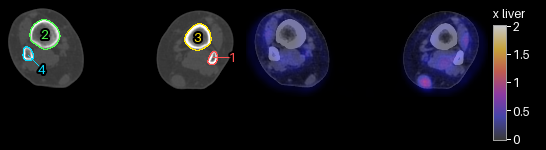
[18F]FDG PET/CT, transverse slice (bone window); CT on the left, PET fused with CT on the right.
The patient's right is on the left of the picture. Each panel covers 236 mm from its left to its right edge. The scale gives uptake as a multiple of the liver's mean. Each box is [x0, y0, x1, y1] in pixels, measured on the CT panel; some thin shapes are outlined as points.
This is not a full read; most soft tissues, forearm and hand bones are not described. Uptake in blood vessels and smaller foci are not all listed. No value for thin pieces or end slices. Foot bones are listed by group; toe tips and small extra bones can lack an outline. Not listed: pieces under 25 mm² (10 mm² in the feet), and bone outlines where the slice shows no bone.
The slice passes through the lower legs.
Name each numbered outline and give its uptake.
1: left fibula
2: right tibia, mean uptake 0.1 times the liver's
3: left tibia, mean uptake 0.1 times the liver's
4: right fibula